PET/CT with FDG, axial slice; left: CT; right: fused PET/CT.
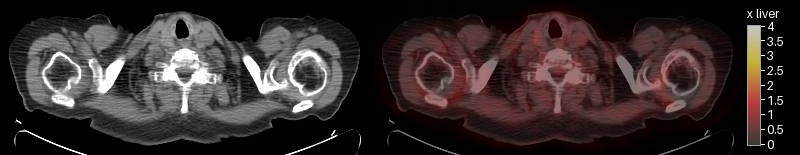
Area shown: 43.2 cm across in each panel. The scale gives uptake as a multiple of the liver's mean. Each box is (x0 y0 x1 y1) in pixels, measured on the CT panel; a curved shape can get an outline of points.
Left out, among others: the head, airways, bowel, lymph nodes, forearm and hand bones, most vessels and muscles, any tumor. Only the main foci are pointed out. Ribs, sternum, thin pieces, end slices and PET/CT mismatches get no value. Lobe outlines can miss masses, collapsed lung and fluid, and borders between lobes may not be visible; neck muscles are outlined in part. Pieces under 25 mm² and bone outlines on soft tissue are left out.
The slice passes through the thoracic inlet.
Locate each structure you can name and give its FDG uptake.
The right thyroid lobe is at (162 29 173 46). The left deep back muscles are at (190 86 210 110), mean uptake 0.4 times the liver's. Right deep back muscles, (156 84 178 108), mean uptake 0.5 times the liver's. Left clavicle at outline 246,57 251,59 259,69 263,78 263,86 268,94 263,93 259,89 246,65. Right clavicle at (90 61 121 93). Left humerus (288 51 326 96): mean uptake 0.3 times the liver's. The right humerus is at (43 52 80 93), mean uptake 0.3 times the liver's. Left scapula at (264 68 290 93) and (294 98 312 111). The right scapula is at (53 93 72 105) and (91 61 102 84). The vertebrae (parts of three levels) are at (175 49 192 54) and (156 54 207 71) and (193 70 215 83) and (154 72 178 81) and (187 79 195 83) and (181 87 188 112). Left rib at (215 75 222 82).